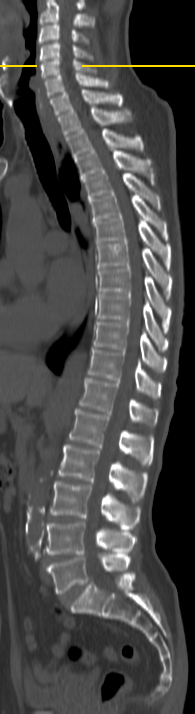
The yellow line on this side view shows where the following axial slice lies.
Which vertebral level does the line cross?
The line runs through the body of C5.
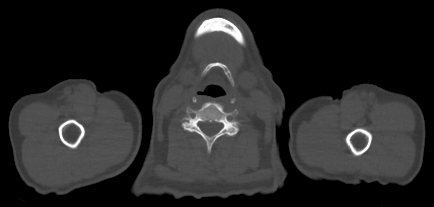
Transverse CT slice, bone window.
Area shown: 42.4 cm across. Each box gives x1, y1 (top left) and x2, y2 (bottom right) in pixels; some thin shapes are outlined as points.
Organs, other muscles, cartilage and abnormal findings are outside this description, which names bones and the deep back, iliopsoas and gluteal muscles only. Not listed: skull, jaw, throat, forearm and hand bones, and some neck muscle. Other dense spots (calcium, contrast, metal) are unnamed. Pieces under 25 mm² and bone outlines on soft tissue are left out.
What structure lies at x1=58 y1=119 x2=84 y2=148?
Right humerus.
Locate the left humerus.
At x1=346 y1=127 x2=371 y2=155.
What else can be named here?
C5: x1=183 y1=103 x2=237 y2=152